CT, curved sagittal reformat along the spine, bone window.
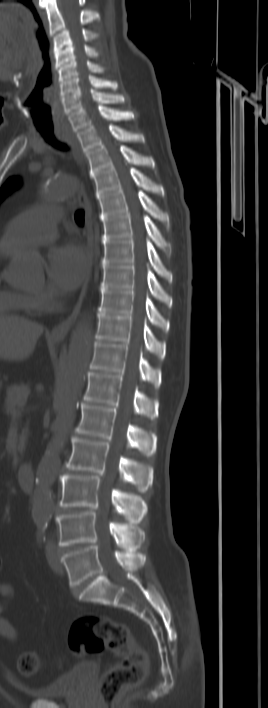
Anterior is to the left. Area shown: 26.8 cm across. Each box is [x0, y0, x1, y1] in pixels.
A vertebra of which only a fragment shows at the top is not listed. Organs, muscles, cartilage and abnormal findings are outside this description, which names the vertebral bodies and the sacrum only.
The vertebral bodies shown are:
C2: [45, 0, 65, 35] (only partly shown)
C3: [54, 34, 69, 49]
C4: [56, 49, 73, 63]
C5: [59, 64, 76, 79]
C6: [60, 78, 78, 93]
C7: [62, 94, 80, 110]
T1: [69, 111, 88, 128]
T2: [78, 130, 99, 148]
T3: [87, 148, 110, 171]
T4: [94, 171, 119, 192]
T5: [99, 192, 126, 215]
T6: [104, 215, 131, 237]
T7: [104, 241, 133, 262]
T8: [103, 266, 133, 287]
T9: [101, 291, 133, 312]
T10: [98, 316, 131, 340]
T11: [92, 344, 127, 371]
T12: [86, 374, 121, 404]
L1: [78, 406, 115, 436]
L2: [67, 439, 109, 472]
L3: [62, 476, 99, 506]
L4: [58, 512, 96, 545]
L5: [64, 546, 101, 584]
Sacrum and coccyx: [79, 571, 176, 699]